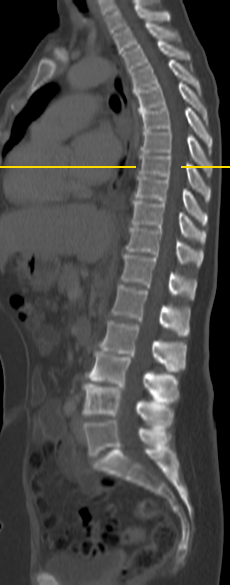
The yellow line on this side view shows where the following axial slice lies.
The line crosses the T8 vertebral body.
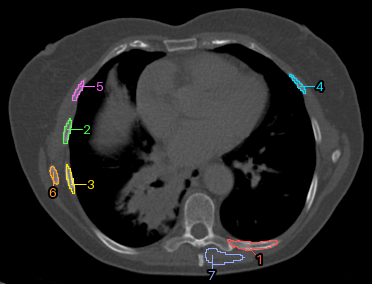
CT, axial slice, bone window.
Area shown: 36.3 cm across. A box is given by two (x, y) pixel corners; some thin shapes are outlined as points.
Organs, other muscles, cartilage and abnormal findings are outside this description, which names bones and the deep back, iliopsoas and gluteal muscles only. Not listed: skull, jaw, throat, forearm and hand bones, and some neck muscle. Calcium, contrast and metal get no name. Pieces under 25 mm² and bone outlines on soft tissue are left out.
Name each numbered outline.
1: left rib 8
2: right rib 6
3: right rib 7
4: left rib 5
5: right rib 5
6: right scapula
7: left paraspinal muscles
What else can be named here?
Part of T7: (198, 254)-(202, 265)
T8: (166, 194)-(231, 251)
Left rib 4: (248, 43)-(270, 57)
Left rib 6: (312, 118)-(321, 143)
Left rib 7: (306, 175)-(316, 211)
Right rib 4: (101, 44)-(125, 63)
Right rib 8: (95, 231)-(139, 254)
Sternum: (163, 38)-(196, 51)
Left scapula: (332, 150)-(339, 161)
Right paraspinal muscles: (155, 246)-(196, 264)